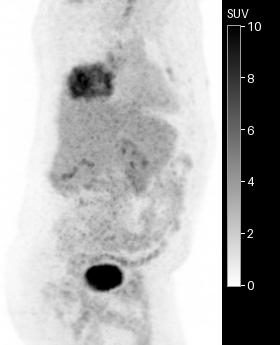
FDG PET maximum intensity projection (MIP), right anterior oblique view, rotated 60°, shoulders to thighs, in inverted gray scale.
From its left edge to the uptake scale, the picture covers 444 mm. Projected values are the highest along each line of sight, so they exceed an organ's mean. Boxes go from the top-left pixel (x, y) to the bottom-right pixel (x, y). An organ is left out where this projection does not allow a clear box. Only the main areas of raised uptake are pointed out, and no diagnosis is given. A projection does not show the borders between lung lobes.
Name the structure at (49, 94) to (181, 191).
Liver, projected value about SUV 3.4.
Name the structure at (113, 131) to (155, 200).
Left kidney, peak SUV 6.3 in this picture.
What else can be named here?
Heart: (116, 68) to (182, 117); peak SUV 4.5 in this picture
Urinary bladder: (82, 262) to (126, 293); peak over SUV 10, where the scale ends
Increased uptake in the chest, right of the midline covers (64, 60) to (119, 104) (peak over SUV 10, where the scale ends). A focus of increased uptake lies in the chest, right of the midline, at (106, 52) to (114, 64); peak SUV 5.2 in this picture. There is a focus of increased uptake in the lower neck, right of the midline (peak SUV 4.7 in this picture), at (123, 5) to (132, 17).
Further increased uptake at (115, 257) to (128, 266) (peak SUV 5.3 in this picture) lies outside the named organs, though on this projection it may overlap them. There is also increased uptake at (60, 166) to (79, 182), (77, 158) to (95, 170), (83, 270) to (94, 291) and (84, 184) to (92, 189) on this projection (brightest of these: peak SUV 8.2 in this picture).